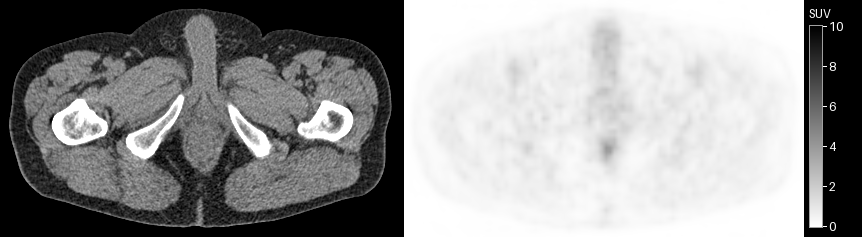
18F-FDG PET/CT, axial slice; left: CT; right: PET, darker meaning more uptake.
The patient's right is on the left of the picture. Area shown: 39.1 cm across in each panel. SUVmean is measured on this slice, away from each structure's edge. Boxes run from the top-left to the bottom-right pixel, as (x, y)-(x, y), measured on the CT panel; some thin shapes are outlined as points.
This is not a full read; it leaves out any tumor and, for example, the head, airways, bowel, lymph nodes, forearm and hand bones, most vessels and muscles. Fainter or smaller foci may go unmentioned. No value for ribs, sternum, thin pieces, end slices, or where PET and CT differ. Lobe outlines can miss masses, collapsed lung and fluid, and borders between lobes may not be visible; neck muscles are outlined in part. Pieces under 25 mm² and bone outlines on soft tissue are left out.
Pelvic level.
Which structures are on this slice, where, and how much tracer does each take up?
The left gluteus maximus is at (227, 149)-(354, 209), SUVmean 0.6. Right gluteus maximus (52, 149)-(177, 208): SUVmean 0.6. Right iliopsoas at (86, 90)-(99, 103). Left inferior pubic (ischiopubic) ramus and ischium, outline (229, 102) (250, 125) (265, 135) (268, 154) (257, 155) (246, 145) (230, 120), SUVmean 0.8. The right inferior pubic (ischiopubic) ramus and ischium are at outline (180, 95) (183, 100) (179, 114) (163, 133) (153, 154) (143, 158) (130, 151) (127, 136) (162, 118), SUVmean 0.6. The left femur is at (299, 100)-(352, 141), SUVmean 0.5. Right femur, (52, 99)-(106, 145), SUVmean 0.6.